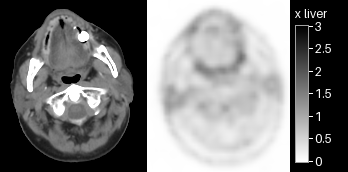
FDG PET/CT, axial slice; CT on the left, PET in inverted gray scale on the right.
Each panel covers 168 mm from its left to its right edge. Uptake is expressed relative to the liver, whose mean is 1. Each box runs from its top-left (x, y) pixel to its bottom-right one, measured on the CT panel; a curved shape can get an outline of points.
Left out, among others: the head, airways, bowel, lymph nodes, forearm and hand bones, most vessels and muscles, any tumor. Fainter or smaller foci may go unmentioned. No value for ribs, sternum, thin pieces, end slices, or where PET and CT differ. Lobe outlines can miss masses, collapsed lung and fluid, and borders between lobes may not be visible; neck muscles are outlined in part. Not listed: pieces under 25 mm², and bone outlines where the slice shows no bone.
Level of the upper cervical spine.
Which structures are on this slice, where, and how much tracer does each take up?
Cervical vertebrae (parts of two levels): outline (72, 85) (102, 89) (105, 93) (99, 97) (98, 104) (93, 108) (81, 92) (73, 90) (62, 102) (63, 111) (57, 114) (47, 100) and (70, 92) to (78, 100) and (74, 120) to (81, 123); mean uptake 0.7 times the liver's
Focal uptake at the level of the upper neck, left of the midline, in front of the spine, at (89, 52) to (96, 64): peak uptake 1.7 times the liver's mean. Focal uptake at the level of the upper neck, right of the midline, in front of the spine, at (50, 65) to (64, 73): peak uptake 1.5 times the liver's mean.